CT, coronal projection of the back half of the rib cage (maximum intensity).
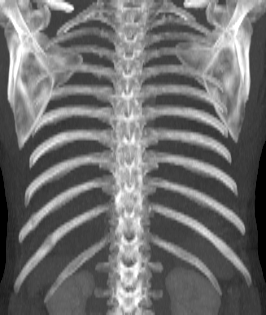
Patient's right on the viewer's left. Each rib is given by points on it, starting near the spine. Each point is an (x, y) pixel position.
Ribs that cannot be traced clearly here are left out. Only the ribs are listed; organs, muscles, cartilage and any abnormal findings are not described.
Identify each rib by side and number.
Right 1st rib: (103, 8) (82, 12)
Left 1st rib: (162, 8) (182, 12)
Right 2nd rib: (103, 18)
Left 2nd rib: (161, 21) (182, 21)
Right 3rd rib: (102, 34) (82, 32)
Left 3rd rib: (160, 37) (181, 35)
Right 4th rib: (101, 51) (80, 49)
Left 4th rib: (159, 52) (180, 48)
Right 5th rib: (99, 70) (80, 69)
Left 5th rib: (158, 69) (179, 69)
Right 6th rib: (98, 90) (78, 89) (57, 93)
Left 6th rib: (157, 89) (178, 89) (198, 94)
Right 7th rib: (98, 112) (77, 110) (57, 115)
Left 7th rib: (156, 110) (177, 111) (198, 115)
Right 8th rib: (99, 135) (78, 134) (58, 140)
Left 8th rib: (157, 135) (178, 135) (199, 139)
Right 9th rib: (100, 158) (79, 161) (58, 170)
Left 9th rib: (158, 157) (179, 160) (200, 167)
Right 10th rib: (100, 181) (79, 189) (58, 201)
Left 10th rib: (158, 181) (179, 189) (200, 199)
Right 11th rib: (100, 209) (79, 220) (58, 233)
Left 11th rib: (158, 208) (179, 217) (200, 228)
Right 12th rib: (100, 244) (79, 259) (58, 280)
Left 12th rib: (159, 240) (179, 251) (200, 265)